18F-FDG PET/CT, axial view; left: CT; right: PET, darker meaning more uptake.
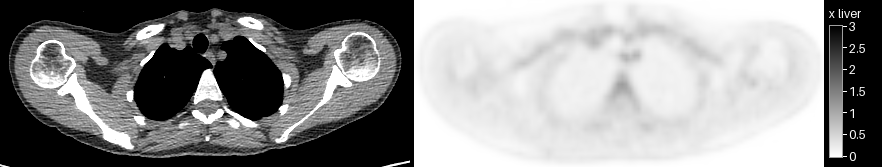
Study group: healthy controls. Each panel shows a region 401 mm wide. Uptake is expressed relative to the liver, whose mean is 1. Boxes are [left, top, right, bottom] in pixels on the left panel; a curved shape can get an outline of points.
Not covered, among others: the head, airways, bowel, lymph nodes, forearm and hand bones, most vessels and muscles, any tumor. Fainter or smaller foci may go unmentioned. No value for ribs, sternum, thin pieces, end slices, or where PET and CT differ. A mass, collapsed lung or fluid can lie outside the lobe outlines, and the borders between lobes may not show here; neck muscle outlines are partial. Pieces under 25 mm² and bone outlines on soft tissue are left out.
Thoracic level.
On this slice:
Left upper lobe: [214, 37, 281, 116]; mean uptake 0.2 times the liver's
Right upper lobe: [136, 47, 210, 118]; mean uptake 0.2 times the liver's
Left deep back muscles: [212, 120, 235, 139]; mean uptake 0.4 times the liver's
Right deep back muscles: [175, 120, 203, 139]; mean uptake 0.4 times the liver's
Left clavicle: [238, 17, 262, 28]
Right clavicle: [136, 25, 163, 39]
Left humerus: [334, 32, 379, 81]; mean uptake 0.2 times the liver's
Right humerus: [30, 40, 75, 88]; mean uptake 0.3 times the liver's
Left scapula: outline 335,64 351,84 337,85 325,103 279,141 284,130 303,118 319,102; mean uptake 0.4 times the liver's
Right scapula: outline 73,72 96,115 108,126 126,133 130,147 105,138 98,125 76,106 72,94 58,93 58,88; mean uptake 0.3 times the liver's
Vertebrae (parts of two levels): [195, 71, 221, 102] and [193, 109, 221, 122] and [227, 120, 238, 127]; mean uptake 0.9 times the liver's
Right ribs: [141, 51, 154, 65] and [127, 91, 132, 100] and [135, 117, 145, 124]
Left ribs: [249, 38, 265, 51] and [283, 74, 289, 87] and [279, 105, 286, 114] and [223, 106, 256, 126]